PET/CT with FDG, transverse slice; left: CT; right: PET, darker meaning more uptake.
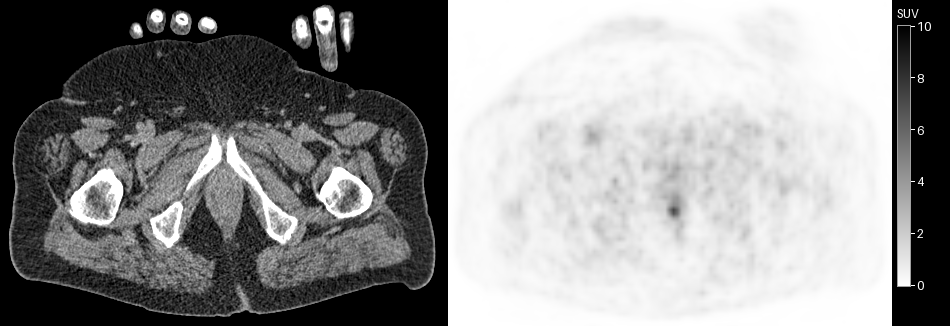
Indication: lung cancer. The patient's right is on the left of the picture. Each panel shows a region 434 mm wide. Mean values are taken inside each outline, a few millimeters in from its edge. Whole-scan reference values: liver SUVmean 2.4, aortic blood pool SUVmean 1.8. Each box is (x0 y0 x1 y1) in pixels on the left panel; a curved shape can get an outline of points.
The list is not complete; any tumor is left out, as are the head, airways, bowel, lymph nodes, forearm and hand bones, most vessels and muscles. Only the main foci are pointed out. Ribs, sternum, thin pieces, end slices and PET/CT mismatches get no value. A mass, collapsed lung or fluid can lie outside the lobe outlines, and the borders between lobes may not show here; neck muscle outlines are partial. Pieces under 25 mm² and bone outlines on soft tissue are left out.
The slice passes through the pelvis.
Structures:
- Left gluteus maximus: (261 220 401 287); SUVmean about 0.6
- Right gluteus maximus: (50 223 211 290); SUVmean about 0.8
- Left iliopsoas: (324 156 338 171)
- Right iliopsoas: (102 149 124 173); SUVmean about 1.4
- Left ischium and pubic bone: outline 230,137 261,190 281,211 297,220 286,241 279,242 269,235 258,199 227,161 227,140; SUVmean about 1.5
- Right ischium: (150 200 183 247); SUVmean about 1.4
- Right pubic bone: outline 213,136 217,137 220,145 220,159 187,190 190,180 209,151; SUVmean about 1.8
- Left femur: (318 167 372 218); SUVmean about 1.1
- Right femur: (70 169 122 225); SUVmean about 0.9
Further areas of uptake in the abdomen or pelvis: (220 198 231 216); peak SUV 7.2 in this picture.